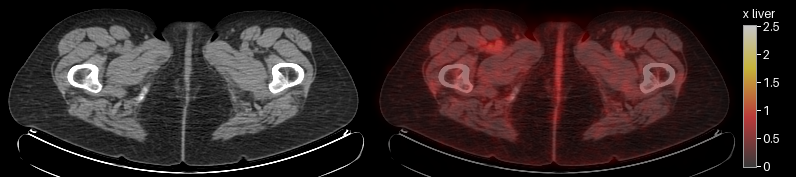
18F-FDG PET/CT, transverse slice; left: CT; right: fused PET/CT.
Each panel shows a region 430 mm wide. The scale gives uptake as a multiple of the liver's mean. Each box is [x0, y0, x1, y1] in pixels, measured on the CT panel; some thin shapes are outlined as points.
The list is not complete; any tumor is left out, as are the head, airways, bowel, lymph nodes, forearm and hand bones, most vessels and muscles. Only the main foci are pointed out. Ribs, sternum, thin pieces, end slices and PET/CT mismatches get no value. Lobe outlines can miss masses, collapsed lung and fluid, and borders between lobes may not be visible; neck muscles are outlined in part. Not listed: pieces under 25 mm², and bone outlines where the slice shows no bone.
Level of the upper thighs, below the pelvic bones.
Outlined structures:
Left gluteus maximus: [216, 95, 299, 140]; mean uptake 0.3 times the liver's
Right gluteus maximus: [68, 95, 142, 137]; mean uptake 0.3 times the liver's
Right inferior pubic (ischiopubic) ramus and ischium: [138, 88, 146, 100]
Left femur: [270, 62, 304, 92]; mean uptake 0.4 times the liver's
Right femur: [67, 63, 100, 91]; mean uptake 0.4 times the liver's